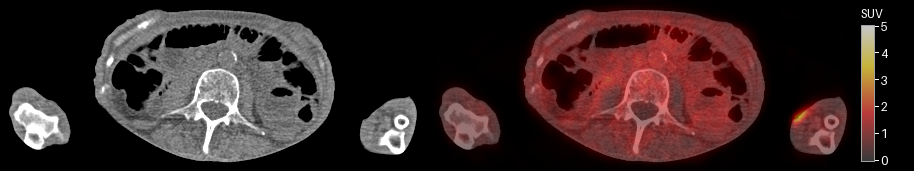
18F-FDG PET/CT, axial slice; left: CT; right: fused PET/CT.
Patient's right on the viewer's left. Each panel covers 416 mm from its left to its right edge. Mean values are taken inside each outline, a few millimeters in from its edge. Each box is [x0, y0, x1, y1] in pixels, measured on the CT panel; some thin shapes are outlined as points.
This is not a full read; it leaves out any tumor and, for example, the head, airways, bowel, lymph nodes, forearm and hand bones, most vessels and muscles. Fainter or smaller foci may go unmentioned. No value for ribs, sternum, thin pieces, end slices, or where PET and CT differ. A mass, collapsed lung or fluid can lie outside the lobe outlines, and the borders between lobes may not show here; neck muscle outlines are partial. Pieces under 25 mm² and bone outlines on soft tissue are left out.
Abdomen.
[{"structure": "aorta", "location": "[218, 50, 237, 66]", "uptake": "SUVmean about 1.7"}, {"structure": "left deep back muscles", "location": "[213, 127, 266, 160]", "uptake": "SUVmean about 0.8"}, {"structure": "right deep back muscles", "location": "[153, 119, 203, 157]", "uptake": "SUVmean about 0.9"}, {"structure": "left psoas", "location": "[242, 81, 251, 114]"}, {"structure": "right psoas", "location": "[159, 70, 192, 109]", "uptake": "SUVmean about 1.4"}, {"structure": "right humerus", "location": "[14, 103, 59, 137]", "uptake": "SUVmean about 0.6"}, {"structure": "vertebra", "location": "outline 215,69 226,70 237,78 235,108 255,128 246,123 232,120 225,123 222,120 212,129 205,152 207,121 180,112 168,113 191,103 202,73", "uptake": "SUVmean about 1.5"}]